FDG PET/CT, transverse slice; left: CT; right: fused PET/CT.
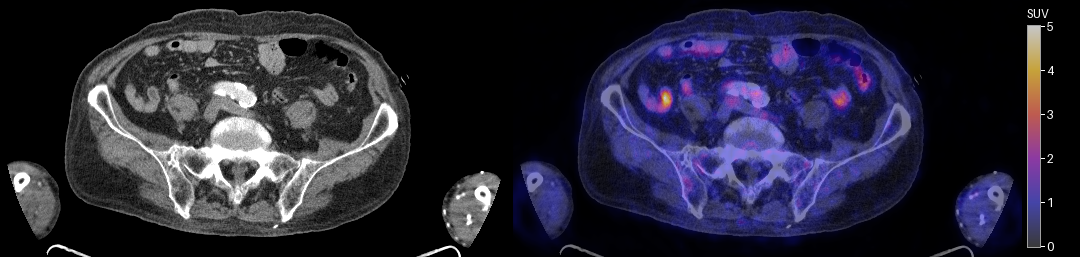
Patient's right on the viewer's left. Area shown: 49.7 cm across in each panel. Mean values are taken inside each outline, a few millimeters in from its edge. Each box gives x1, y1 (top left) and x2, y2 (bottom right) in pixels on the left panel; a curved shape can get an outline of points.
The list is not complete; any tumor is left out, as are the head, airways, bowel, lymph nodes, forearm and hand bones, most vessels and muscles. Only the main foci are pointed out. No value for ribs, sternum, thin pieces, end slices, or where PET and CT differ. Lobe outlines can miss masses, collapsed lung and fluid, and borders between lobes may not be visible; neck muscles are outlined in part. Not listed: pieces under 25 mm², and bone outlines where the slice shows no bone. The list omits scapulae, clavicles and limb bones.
The slice passes through the pelvis.
Structures:
- Left iliac artery: x1=240 y1=91 x2=256 y2=107
- Right iliac artery: x1=209 y1=82 x2=245 y2=98; SUVmean 1.3
- Left iliac vein: x1=221 y1=100 x2=253 y2=116
- Right iliac vein: x1=203 y1=100 x2=220 y2=122
- Left deep back muscles: x1=241 y1=191 x2=274 y2=222; SUVmean 0.7
- Right deep back muscles: x1=195 y1=188 x2=228 y2=219; SUVmean 0.6
- Left gluteus maximus: x1=304 y1=194 x2=331 y2=211; SUVmean 0.7
- Right gluteus maximus: x1=137 y1=183 x2=166 y2=207; SUVmean 0.6
- Left gluteus medius: outline 383,140 387,142 384,151 367,170 327,190 312,193 312,183 321,172; SUVmean 0.7
- Right gluteus medius: outline 92,112 99,115 114,134 153,160 162,171 165,184 154,184 128,168 107,161 98,150 91,128; SUVmean 0.8
- Left iliacus: outline 371,111 374,114 370,128 359,144 323,158 312,156 311,152 324,140 354,137 365,115; SUVmean 0.7
- Left psoas: x1=286 y1=102 x2=314 y2=127; SUVmean 0.5
- Right psoas: x1=167 y1=94 x2=196 y2=121; SUVmean 0.6
- Right iliacus: outline 121,114 138,128 165,135 170,141 163,147 158,147 141,138 126,127 121,121; SUVmean 0.7
- Left hip bone: outline 383,102 388,103 396,114 394,130 374,144 321,167 311,177 290,218 281,221 278,199 303,159 325,162 356,148 368,136; SUVmean 0.8
- Right hip bone: outline 100,83 105,83 117,121 127,131 157,151 166,151 171,146 174,161 193,188 188,218 183,218 175,210 166,175 154,155 114,130 87,101 91,89; SUVmean 0.9
- Sacrum: x1=172 y1=142 x2=299 y2=202; SUVmean 0.9
- Vertebra: x1=214 y1=117 x2=270 y2=141